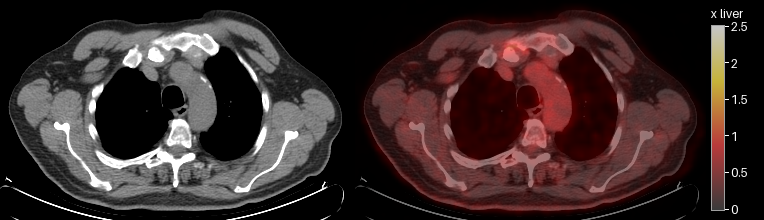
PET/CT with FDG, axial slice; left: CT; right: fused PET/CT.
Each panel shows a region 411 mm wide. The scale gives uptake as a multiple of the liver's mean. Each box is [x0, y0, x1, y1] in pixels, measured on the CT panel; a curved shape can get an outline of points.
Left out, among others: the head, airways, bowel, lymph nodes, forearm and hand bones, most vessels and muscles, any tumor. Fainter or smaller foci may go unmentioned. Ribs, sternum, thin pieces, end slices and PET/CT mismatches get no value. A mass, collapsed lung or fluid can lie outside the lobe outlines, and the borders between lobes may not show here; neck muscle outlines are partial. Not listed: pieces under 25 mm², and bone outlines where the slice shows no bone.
The slice passes through the chest.
[{"structure": "lower lobe of the left lung", "location": "[201, 130, 251, 159]", "uptake": "about 0.3 x liver"}, {"structure": "upper lobe of the left lung", "location": "[205, 50, 261, 142]", "uptake": "about 0.3 x liver"}, {"structure": "upper lobe of the right lung", "location": "[96, 68, 172, 158]", "uptake": "about 0.3 x liver"}, {"structure": "aorta", "location": "[173, 68, 217, 129]", "uptake": "about 0.7 x liver"}, {"structure": "left paraspinal muscles", "location": "[180, 163, 208, 183]", "uptake": "about 0.4 x liver"}, {"structure": "right paraspinal muscles", "location": "[142, 164, 170, 184]", "uptake": "about 0.3 x liver"}, {"structure": "right clavicle", "location": "[147, 46, 164, 61]"}, {"structure": "left scapula", "location": "outline 286,131 295,131 297,135 287,142 277,164 259,175 248,190 236,191 236,187 246,186 253,178 274,164 284,143"}, {"structure": "right scapula", "location": "outline 56,122 69,125 68,137 71,148 85,161 85,165 96,177 105,176 110,188 91,183 89,173 70,151 66,133 55,127"}, {"structure": "sternum", "location": "[182, 33, 200, 50] and [155, 37, 169, 50]"}, {"structure": "vertebrae (parts of two levels)", "location": "[167, 123, 190, 147] and [146, 152, 169, 167] and outline 192,155 192,159 183,162 177,168 177,183 174,185 172,164 168,160 165,160 167,158 179,160", "uptake": "about 0.6 x liver"}, {"structure": "right ribs", "location": "[123, 54, 140, 68] and [92, 85, 101, 97] and [90, 100, 95, 113] and [90, 124, 96, 139] and outline 158,148 160,148 159,150 145,162 121,167 106,164 97,155 99,152 110,159 126,161"}, {"structure": "left ribs", "location": "[237, 54, 256, 81] and [262, 94, 268, 111] and [254, 127, 265, 154]"}]